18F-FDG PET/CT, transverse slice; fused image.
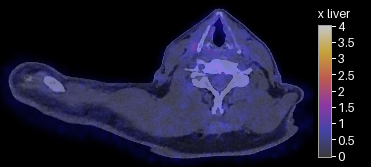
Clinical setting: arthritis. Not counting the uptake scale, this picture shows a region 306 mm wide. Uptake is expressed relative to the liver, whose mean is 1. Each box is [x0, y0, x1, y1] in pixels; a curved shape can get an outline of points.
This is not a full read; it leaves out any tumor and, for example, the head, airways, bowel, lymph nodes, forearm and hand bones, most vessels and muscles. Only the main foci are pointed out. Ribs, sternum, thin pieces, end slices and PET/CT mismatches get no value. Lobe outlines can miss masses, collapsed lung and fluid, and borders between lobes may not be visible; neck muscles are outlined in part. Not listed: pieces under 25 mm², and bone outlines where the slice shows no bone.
Level of the lower cervical spine.
Anatomy and uptake:
Left deep back muscles (part): [227, 108, 240, 123]
Right deep back muscles (part): [187, 104, 206, 121]
Right clavicle: [44, 75, 67, 91]
Right scapula: [19, 72, 38, 94]
Cervical vertebrae (parts of two levels): outline 216,58 231,64 241,61 237,69 252,69 250,73 241,74 249,83 225,91 233,80 233,74 207,73 201,63 193,69 197,60 210,63 and [190, 72, 206, 82] and [193, 80, 213, 92] and [217, 90, 223, 97]; mean uptake 0.8 times the liver's